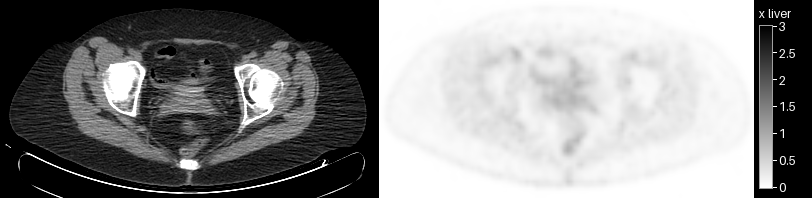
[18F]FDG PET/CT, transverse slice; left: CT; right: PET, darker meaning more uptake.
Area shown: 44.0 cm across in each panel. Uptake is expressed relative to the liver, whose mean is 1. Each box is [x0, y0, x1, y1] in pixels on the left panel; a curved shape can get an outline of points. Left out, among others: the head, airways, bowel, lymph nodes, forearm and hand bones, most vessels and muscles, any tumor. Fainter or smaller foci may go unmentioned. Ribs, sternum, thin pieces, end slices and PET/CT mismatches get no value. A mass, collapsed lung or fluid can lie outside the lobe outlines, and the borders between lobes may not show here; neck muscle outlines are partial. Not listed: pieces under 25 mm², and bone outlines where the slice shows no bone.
Pelvic level.
Outlined structures:
- Left external iliac or femoral artery: [250, 51, 256, 57]
- Right external iliac or femoral artery: [128, 49, 133, 54]
- Left external iliac or femoral vein: [242, 55, 250, 62]
- Right external iliac or femoral vein: [133, 51, 141, 61]
- Left gluteus maximus: outline 308,111 310,120 300,132 235,158 222,162 213,161 212,156 217,151 247,135; about 0.3 x liver
- Right gluteus maximus: outline 72,104 128,130 162,151 167,160 161,162 145,158 85,133 74,120; about 0.3 x liver
- Left gluteus medius: [288, 77, 312, 117]; about 0.2 x liver
- Right gluteus medius: [64, 61, 92, 110]; about 0.3 x liver
- Left gluteus minimus: [280, 73, 298, 110]
- Right gluteus minimus: [85, 68, 107, 106]
- Left iliopsoas muscle: [258, 50, 283, 66]; about 0.3 x liver
- Right iliopsoas muscle: [98, 42, 129, 61]; about 0.4 x liver
- Left pelvic bone around the acetabulum: [235, 64, 272, 129]; about 0.3 x liver
- Right iliac bone and acetabulum: [105, 61, 144, 116]; about 0.3 x liver
- Coccyx or lowest sacrum: [180, 160, 198, 169]
- Left femur: [249, 68, 282, 103]; about 0.1 x liver
- Right femur: [105, 73, 129, 93]